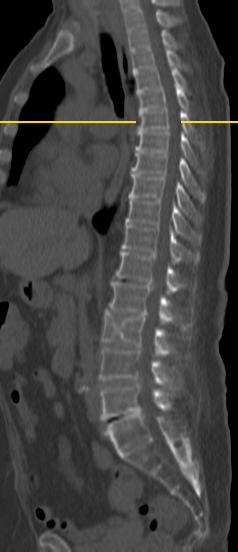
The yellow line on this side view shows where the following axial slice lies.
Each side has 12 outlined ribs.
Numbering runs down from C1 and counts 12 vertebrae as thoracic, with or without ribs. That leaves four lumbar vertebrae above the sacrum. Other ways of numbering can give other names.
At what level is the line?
The slice is at T6.
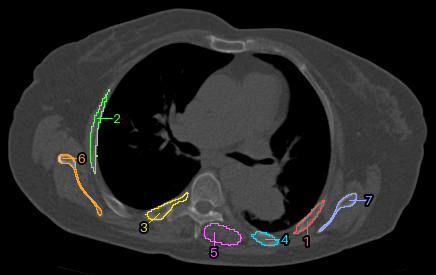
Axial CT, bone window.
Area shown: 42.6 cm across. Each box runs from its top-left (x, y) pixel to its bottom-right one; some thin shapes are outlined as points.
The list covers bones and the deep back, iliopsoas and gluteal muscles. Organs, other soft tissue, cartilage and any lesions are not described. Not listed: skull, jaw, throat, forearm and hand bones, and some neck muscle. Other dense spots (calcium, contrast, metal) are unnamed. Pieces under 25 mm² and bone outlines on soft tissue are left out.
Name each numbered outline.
1: left 5th rib
2: right 4th rib
3: right 6th rib
4: left 6th rib
5: left deep back muscles
6: right scapula
7: left scapula
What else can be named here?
Part of T5: (195, 225) to (200, 236)
T6 vertebra: (167, 172) to (223, 224)
Left 4th rib: outline (301, 65) (304, 66) (315, 84) (323, 92) (327, 105) (331, 109) (332, 130) (334, 131) (332, 132) (332, 144) (332, 132) (324, 103) (316, 89) (302, 73)
Right 5th rib: (104, 194) to (129, 218)
Sternum: (211, 37) to (246, 52)
Right deep back muscles: (159, 217) to (192, 236)